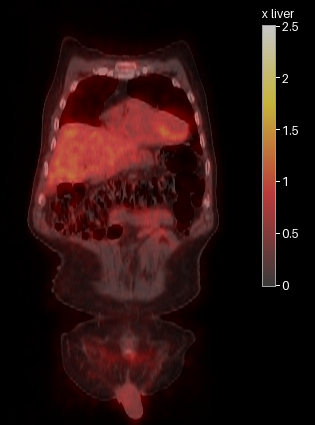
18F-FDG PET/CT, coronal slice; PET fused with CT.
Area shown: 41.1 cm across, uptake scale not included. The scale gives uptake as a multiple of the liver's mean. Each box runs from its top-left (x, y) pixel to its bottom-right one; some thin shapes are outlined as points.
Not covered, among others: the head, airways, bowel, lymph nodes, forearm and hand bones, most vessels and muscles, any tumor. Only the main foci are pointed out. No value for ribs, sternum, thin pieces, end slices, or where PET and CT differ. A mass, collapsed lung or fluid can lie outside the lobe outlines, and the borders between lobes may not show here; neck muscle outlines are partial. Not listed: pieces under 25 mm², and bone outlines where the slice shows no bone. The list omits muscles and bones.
The plane lies in the front part of the trunk.
Structures:
- Gallbladder: (46, 184) to (55, 193)
- Liver: (48, 122) to (137, 186); here 0.9 times the whole liver's mean
- Right middle lobe: (61, 100) to (103, 124); mean uptake 0.4 times the liver's
- Left upper lobe: outline (152, 75) (154, 78) (156, 75) (157, 78) (167, 78) (170, 81) (170, 86) (175, 87) (176, 91) (181, 91) (186, 97) (193, 112) (200, 152) (191, 146) (195, 137) (189, 121) (179, 118) (174, 111) (168, 111) (167, 108) (159, 108) (158, 105) (152, 105) (151, 102) (146, 102) (140, 96) (131, 96) (129, 93) (130, 81) (137, 81) (138, 78) (151, 78); mean uptake 0.3 times the liver's
- Right upper lobe: (69, 78) to (116, 102); mean uptake 0.3 times the liver's
- Stomach: (112, 150) to (152, 174); mean uptake 0.7 times the liver's
- Myocardium: (148, 112) to (187, 143)
- Right atrium: (107, 112) to (112, 118)
- Left ventricle: (156, 116) to (183, 140); mean uptake 0.9 times the liver's
- Right ventricle: (113, 100) to (161, 143); mean uptake 0.7 times the liver's